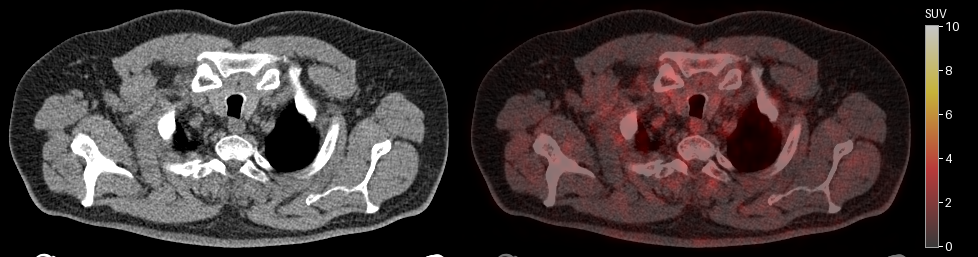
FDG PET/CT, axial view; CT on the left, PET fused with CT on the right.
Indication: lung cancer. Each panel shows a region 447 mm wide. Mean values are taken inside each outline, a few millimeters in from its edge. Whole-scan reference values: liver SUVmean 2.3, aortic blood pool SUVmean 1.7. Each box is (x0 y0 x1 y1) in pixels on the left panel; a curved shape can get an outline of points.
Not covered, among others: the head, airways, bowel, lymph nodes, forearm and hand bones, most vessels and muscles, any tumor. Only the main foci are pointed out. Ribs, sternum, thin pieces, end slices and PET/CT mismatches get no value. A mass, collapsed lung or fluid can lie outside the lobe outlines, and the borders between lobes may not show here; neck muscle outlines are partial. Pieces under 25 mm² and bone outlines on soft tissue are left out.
Lower neck and top of the chest.
Left upper lobe, (266 109 317 170), SUVmean about 0.6, well below the liver. The right upper lobe is at (177 128 186 145). The left thyroid lobe is at (233 86 258 118), SUVmean about 1.7, below the liver. Right thyroid lobe, (209 87 232 115), SUVmean about 1.9, below the liver. The left deep back muscles are at (235 179 269 205), SUVmean about 1.3. Right deep back muscles, (194 174 226 202), SUVmean about 1.2. The left clavicle is at (256 68 279 89), SUVmean about 1.4. The right clavicle is at (191 63 221 91), SUVmean about 1.9. The left scapula is at outline 385,141 389,141 390,148 377,159 366,185 367,194 377,208 374,211 367,211 364,194 355,189 333,189 308,203 311,195 318,195 330,185 357,185 370,167 373,146, SUVmean about 0.9. The right scapula is at outline 78,134 90,137 103,155 128,174 100,174 89,205 82,202 86,193 84,172 87,163 71,148, SUVmean about 1.0. The sternum is at (205 51 271 76). Vertebrae (parts of two levels), (215 136 251 159) and (194 160 223 178) and (241 162 268 182) and (215 166 225 173), SUVmean about 1.5. Right ribs: (158 116 174 139) and (170 159 202 175). Left ribs at (290 69 299 81) and (295 88 314 121) and outline 334,125 337,125 337,132 330,155 317,170 309,175 314,170 312,165 and (253 151 269 168).